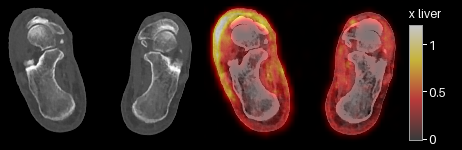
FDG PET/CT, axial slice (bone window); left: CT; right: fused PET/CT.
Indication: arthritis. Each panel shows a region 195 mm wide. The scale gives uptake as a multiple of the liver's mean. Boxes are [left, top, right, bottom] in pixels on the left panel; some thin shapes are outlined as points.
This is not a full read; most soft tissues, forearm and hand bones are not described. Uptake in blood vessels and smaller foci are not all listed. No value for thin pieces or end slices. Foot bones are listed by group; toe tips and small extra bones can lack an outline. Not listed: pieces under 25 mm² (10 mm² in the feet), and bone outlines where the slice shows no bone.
The slice passes through the ankles or feet.
Left tarsal bones [132, 18, 183, 123]: mean uptake 0.1 times the liver's. Right tarsal bones, [23, 17, 74, 120], mean uptake 0.1 times the liver's.
There is a focus of increased uptake in the right ankle or foot, next to the right tarsal bones (peak over 1.2 x liver, where the scale ends), at [9, 12, 40, 64]. There is a focus of increased uptake in the right ankle or foot, next to the right tarsal bones (peak uptake 0.9 times the liver's mean), at [49, 16, 62, 26]. Blood vessels and other physiologic uptake can look like this, as can disease.